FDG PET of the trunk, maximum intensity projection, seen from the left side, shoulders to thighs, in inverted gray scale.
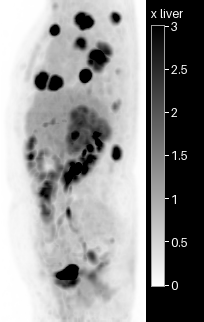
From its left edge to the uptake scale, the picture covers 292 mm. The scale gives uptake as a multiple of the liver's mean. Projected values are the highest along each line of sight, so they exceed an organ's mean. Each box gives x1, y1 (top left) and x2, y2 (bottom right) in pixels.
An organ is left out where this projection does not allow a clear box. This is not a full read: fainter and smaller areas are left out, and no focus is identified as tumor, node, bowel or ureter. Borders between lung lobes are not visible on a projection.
Visible uptake, head to foot:
- Urinary bladder: x1=51 y1=264 x2=81 y2=287; peak above 3 times the liver's mean, the top of the scale
- Kidney region: x1=52 y1=126 x2=108 y2=190; peak above 3 times the liver's mean, the top of the scale
A focus of increased uptake lies at the level of the chest, at x1=78 y1=66 x2=92 y2=85; peak above 3 times the liver's mean, the top of the scale. There is a focus of increased uptake at the level of the chest (peak above 3 times the liver's mean, the top of the scale), at x1=48 y1=24 x2=60 y2=36. Increased uptake at the level of the lower chest or upper abdomen covers x1=33 y1=69 x2=63 y2=91 (peak above 3 times the liver's mean, the top of the scale). Focal uptake at the level of the chest, at x1=85 y1=47 x2=108 y2=71: peak above 3 times the liver's mean, the top of the scale. Focal uptake at the level of the chest, at x1=72 y1=11 x2=95 y2=29: peak above 3 times the liver's mean, the top of the scale. A focus of increased uptake lies at the level of the abdomen, at x1=111 y1=144 x2=120 y2=160; peak above 3 times the liver's mean, the top of the scale.
Further increased uptake at x1=38 y1=179 x2=52 y2=202, x1=27 y1=136 x2=33 y2=150, x1=41 y1=204 x2=49 y2=215, x1=26 y1=151 x2=34 y2=160 and x1=65 y1=206 x2=70 y2=217 (brightest of these: peak above 3 times the liver's mean, the top of the scale) lies outside the named organs, though on this projection it may overlap them. There is also increased uptake at x1=87 y1=251 x2=94 y2=260 on this projection (peak uptake 2.4 times the liver's mean).